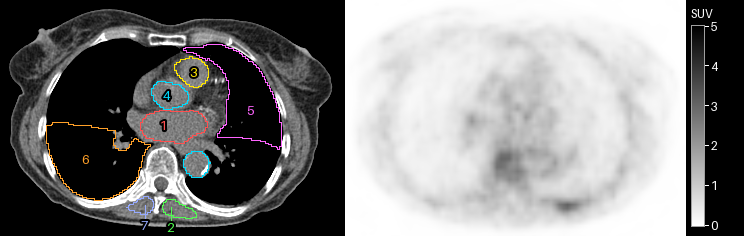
[18F]FDG PET/CT, axial slice; CT on the left, PET in inverted gray scale on the right.
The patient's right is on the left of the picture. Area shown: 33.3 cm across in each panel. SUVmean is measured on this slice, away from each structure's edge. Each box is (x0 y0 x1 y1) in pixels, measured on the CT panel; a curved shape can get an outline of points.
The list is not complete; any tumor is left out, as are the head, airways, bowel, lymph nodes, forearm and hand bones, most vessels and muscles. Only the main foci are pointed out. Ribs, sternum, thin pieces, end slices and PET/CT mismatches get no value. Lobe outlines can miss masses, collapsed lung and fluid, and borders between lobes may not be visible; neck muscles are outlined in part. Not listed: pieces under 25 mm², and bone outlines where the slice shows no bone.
Thoracic level.
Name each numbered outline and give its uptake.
1: left atrium, SUVmean 1.3
2: left deep back muscles, SUVmean 0.9
3: right ventricle, SUVmean 1.0
4: aorta, SUVmean 1.3
5: left upper lobe, SUVmean 0.4
6: right lower lobe, SUVmean 0.4
7: right deep back muscles, SUVmean 1.1
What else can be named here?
Left lower lobe: (186 138 279 204); SUVmean 0.8
Right middle lobe: (46 65 142 129); SUVmean 0.3
Right upper lobe: outline 114,39 128,39 145,48 175,47 178,50 145,72 122,64 103,64 86,70 52,95 62,74 79,54; SUVmean 0.4
Right atrium: (133 71 152 101); SUVmean 1.0
Sternum: (147 33 186 45)
Vertebrae (parts of two levels): outline 162,147 175,156 178,171 175,186 185,203 173,192 166,192 169,181 162,175 153,179 155,190 146,190 131,200 146,183 149,153 and (154 196 165 210); SUVmean 2.5
Right ribs: (92 34 105 44) and (46 74 59 95) and (39 118 45 138) and (45 153 55 178) and outline 142,171 144,182 122,203 92,207 85,206 79,201 107,201 115,198 130,189
Left ribs: (233 44 255 61) and (276 94 285 117) and (282 136 289 157) and (265 168 279 194) and outline 180,175 188,190 200,201 216,208 244,209 235,215 213,214 199,209 191,204 179,188 177,179